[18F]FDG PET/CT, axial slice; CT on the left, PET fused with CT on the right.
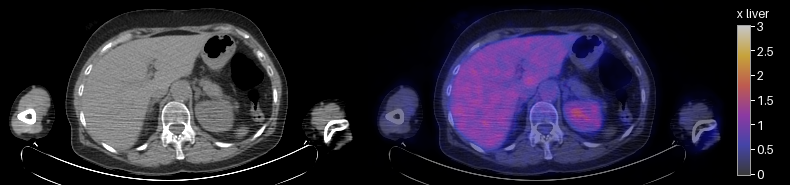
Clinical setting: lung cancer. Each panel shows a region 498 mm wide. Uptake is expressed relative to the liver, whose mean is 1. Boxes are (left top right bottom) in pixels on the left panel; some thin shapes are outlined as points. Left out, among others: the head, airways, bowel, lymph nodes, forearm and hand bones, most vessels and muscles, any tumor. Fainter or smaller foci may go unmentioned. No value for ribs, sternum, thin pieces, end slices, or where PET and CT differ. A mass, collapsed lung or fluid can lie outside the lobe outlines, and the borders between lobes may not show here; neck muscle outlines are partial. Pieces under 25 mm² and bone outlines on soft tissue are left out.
Abdominal level.
| Structure | Location | Uptake |
|---|---|---|
| left adrenal | (194 89 202 100) | - |
| right adrenal | (147 99 158 112) | - |
| left kidney | (194 100 233 131) | about 1.1 x liver |
| liver | (83 33 211 148) | here 1.0 times the whole liver's mean |
| pancreas | (201 79 229 98) and (232 102 237 108) | about 0.5 x liver |
| spleen | (236 126 247 137) | - |
| stomach with its contents | (201 34 235 69) | about 0.4 x liver |
| aorta | (170 81 191 100) | about 0.8 x liver |
| IVC | (152 88 166 98) | - |
| left paraspinal muscles | (185 139 228 162) | about 0.3 x liver |
| right paraspinal muscles | (130 144 174 164) | about 0.3 x liver |
| left humerus | (324 120 346 140) | about 0.1 x liver |
| right humerus | (18 109 35 124) | about 0.1 x liver |
| vertebrae (parts of two levels) | (161 102 194 146) and (169 136 187 158) | about 0.7 x liver |
| right ribs | (85 65 90 74) and (78 85 82 95) and (80 112 84 125) and (102 143 115 152) and (137 145 146 149) | - |
| left ribs | (258 52 264 59) and (267 67 272 75) and (274 90 276 101) and (254 126 264 137) and (215 143 232 146) | - |